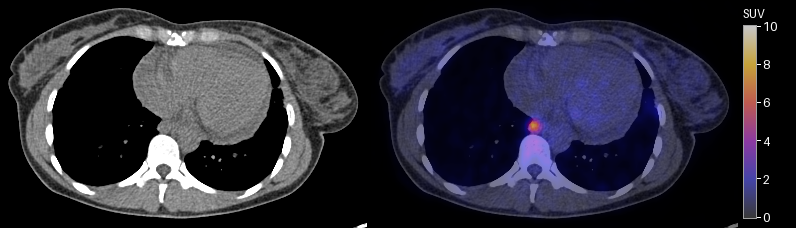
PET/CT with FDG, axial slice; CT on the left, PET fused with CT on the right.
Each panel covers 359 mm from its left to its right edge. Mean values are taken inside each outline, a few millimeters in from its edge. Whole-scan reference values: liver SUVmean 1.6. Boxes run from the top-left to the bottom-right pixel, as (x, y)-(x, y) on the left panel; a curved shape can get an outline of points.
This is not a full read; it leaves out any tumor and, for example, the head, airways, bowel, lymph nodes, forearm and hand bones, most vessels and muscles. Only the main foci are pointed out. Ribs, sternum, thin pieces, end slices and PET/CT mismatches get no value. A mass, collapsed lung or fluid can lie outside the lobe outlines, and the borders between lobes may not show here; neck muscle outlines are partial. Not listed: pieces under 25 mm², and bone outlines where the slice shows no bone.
The slice passes through the chest.
On this slice:
- Lower lobe of the left lung: (185, 114)-(287, 189); mean SUV 0.6, well below the liver
- Lower lobe of the right lung: (53, 76)-(159, 185); mean SUV 0.5, well below the liver
- Middle lobe of the right lung: (69, 37)-(152, 95); mean SUV 0.3, well below the liver
- Upper lobe of the left lung: (268, 90)-(286, 115) and (265, 60)-(279, 86)
- Heart muscle: outline (242, 56) (255, 60) (266, 74) (264, 107) (258, 121) (244, 136) (219, 138) (203, 122) (194, 104) (194, 89) (216, 66); mean SUV 1.2, below the liver
- Right atrium: (134, 60)-(189, 112); mean SUV 1.0, below the liver
- Left ventricle: (202, 65)-(258, 127); mean SUV 1.3, below the liver
- Right ventricle: (165, 46)-(241, 93); mean SUV 1.0, below the liver
- Aorta: (179, 128)-(199, 152); mean SUV 1.4, similar to the liver
- IVC: (156, 111)-(169, 115)
- Left paraspinal muscles: (166, 183)-(216, 209); mean SUV 0.6
- Right paraspinal muscles: (113, 182)-(158, 205); mean SUV 0.7
- Sternum: (167, 32)-(187, 45)
- Vertebrae (parts of two levels): (138, 135)-(190, 187) and (160, 184)-(165, 200); mean SUV 2.4
- Right ribs: (66, 48)-(87, 68) and (48, 91)-(56, 110) and (46, 125)-(53, 145) and (51, 156)-(61, 173) and (119, 162)-(147, 186) and (74, 183)-(93, 193)
- Left ribs: (263, 53)-(282, 78) and (287, 105)-(293, 125) and (282, 137)-(289, 156) and (270, 160)-(281, 178) and (180, 163)-(213, 193) and (237, 185)-(259, 198)
A focus of increased uptake lies in the chest, near the midline, next to the lower lobe of the right lung and the spine, at (155, 119)-(172, 135); SUV up to 7.6 here.